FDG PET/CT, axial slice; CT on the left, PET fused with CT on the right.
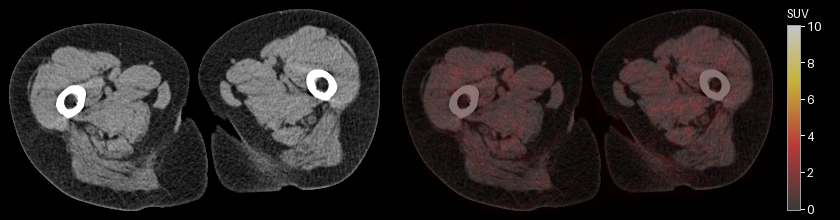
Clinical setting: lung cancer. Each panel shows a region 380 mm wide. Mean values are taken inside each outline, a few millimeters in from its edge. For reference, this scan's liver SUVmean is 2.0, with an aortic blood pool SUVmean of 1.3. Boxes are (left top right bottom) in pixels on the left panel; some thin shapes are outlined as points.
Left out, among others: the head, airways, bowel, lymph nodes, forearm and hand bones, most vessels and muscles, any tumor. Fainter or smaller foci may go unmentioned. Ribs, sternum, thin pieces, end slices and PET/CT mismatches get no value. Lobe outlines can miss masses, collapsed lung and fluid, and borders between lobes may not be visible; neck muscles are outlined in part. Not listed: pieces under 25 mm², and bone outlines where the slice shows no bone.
Upper thighs.
Outlined structures:
Left gluteus maximus: (288 115 337 165); mean SUV 0.6
Right gluteus maximus: (67 134 148 188); mean SUV 0.6
Left femur: (306 69 336 100); mean SUV 0.6
Right femur: (56 85 85 117); mean SUV 0.7